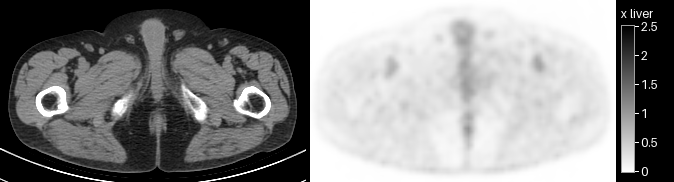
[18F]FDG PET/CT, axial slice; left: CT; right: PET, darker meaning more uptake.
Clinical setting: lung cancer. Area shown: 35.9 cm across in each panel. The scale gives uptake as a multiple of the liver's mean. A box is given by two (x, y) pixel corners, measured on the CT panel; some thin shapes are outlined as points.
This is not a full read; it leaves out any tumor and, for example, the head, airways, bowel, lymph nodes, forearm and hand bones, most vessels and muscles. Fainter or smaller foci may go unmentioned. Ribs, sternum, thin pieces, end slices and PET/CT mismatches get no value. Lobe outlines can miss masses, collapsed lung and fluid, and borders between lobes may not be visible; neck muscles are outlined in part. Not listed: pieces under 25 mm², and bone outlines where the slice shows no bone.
The slice passes through the pelvis.
| Structure | Location | Uptake |
|---|---|---|
| left gluteus maximus | (188, 126)-(264, 160) | mean uptake 0.3 times the liver's |
| right gluteus maximus | (46, 122)-(123, 160) | mean uptake 0.3 times the liver's |
| left inferior pubic (ischiopubic) ramus and ischium | (181, 85)-(207, 120) | mean uptake 0.2 times the liver's |
| right ischium | (112, 96)-(129, 115) | - |
| left femur | (234, 86)-(270, 117) | mean uptake 0.2 times the liver's |
| right femur | (36, 86)-(68, 116) | mean uptake 0.2 times the liver's |